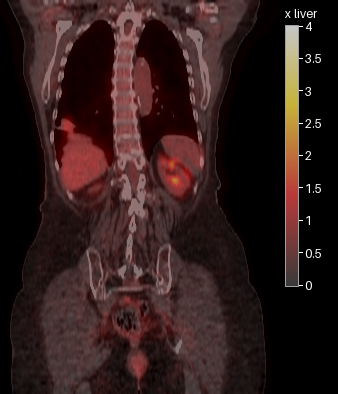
[18F]FDG PET/CT, coronal view; fused image.
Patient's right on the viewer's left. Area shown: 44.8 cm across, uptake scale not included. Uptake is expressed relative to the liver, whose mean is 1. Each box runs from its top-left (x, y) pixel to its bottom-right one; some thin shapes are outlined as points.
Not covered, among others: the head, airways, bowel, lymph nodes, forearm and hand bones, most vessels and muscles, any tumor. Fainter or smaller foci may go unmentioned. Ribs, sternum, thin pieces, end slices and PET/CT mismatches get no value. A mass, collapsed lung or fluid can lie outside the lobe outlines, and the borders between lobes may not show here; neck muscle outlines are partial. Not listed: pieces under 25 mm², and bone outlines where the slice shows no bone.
The plane lies in the back part of the trunk.
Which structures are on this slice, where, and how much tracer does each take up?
Left kidney, (157, 156) to (189, 196), mean uptake 1.1 times the liver's. Right kidney at (89, 184) to (99, 193). Liver (62, 134) to (106, 190): mean uptake on this slice 1.1 times the whole liver's mean. The left lower lobe is at (141, 59) to (196, 155) and (137, 50) to (140, 55), mean uptake 0.3 times the liver's. Right lower lobe, (55, 56) to (113, 162), mean uptake 0.3 times the liver's. The left upper lobe is at (139, 22) to (188, 90), mean uptake 0.2 times the liver's. Right upper lobe, (62, 22) to (113, 87), mean uptake 0.2 times the liver's. The spleen is at (161, 134) to (198, 174), mean uptake 0.7 times the liver's. Aorta, (133, 56) to (151, 115), mean uptake 0.7 times the liver's. Left deep back muscles, (135, 206) to (168, 259) and (135, 0) to (149, 12), mean uptake 0.3 times the liver's. Right deep back muscles, (90, 200) to (126, 265) and (109, 0) to (125, 12), mean uptake 0.3 times the liver's. Left gluteus maximus (173, 266) to (225, 387): mean uptake 0.2 times the liver's. Right gluteus maximus (43, 269) to (104, 393): mean uptake 0.2 times the liver's. The left gluteus medius is at (171, 250) to (185, 277), mean uptake 0.2 times the liver's. Right gluteus medius at (77, 253) to (88, 277). Left ilium (157, 244) to (171, 293): mean uptake 0.3 times the liver's. Left ischium: (174, 341) to (181, 352). The right ilium is at (86, 247) to (102, 296), mean uptake 0.3 times the liver's. The sacrum is at (103, 266) to (159, 299), mean uptake 0.3 times the liver's. Left clavicle at (196, 3) to (201, 12) and (187, 6) to (194, 12). Left humerus: (208, 16) to (216, 24). Left scapula outline (187, 28) (201, 28) (201, 55) (206, 63) (209, 81) (209, 99) (205, 108) (202, 108) (201, 105) (204, 88) (199, 56) (196, 44) (188, 37) and (202, 3) to (217, 15): mean uptake 0.3 times the liver's. Right scapula, outline (58, 19) (70, 22) (70, 27) (59, 38) (50, 72) (49, 96) (47, 102) (45, 102) (42, 96) (43, 81) (54, 55) (56, 22) and (44, 0) to (58, 5), mean uptake 0.3 times the liver's. Vertebrae (parts of 17 levels) (125, 3) to (133, 8) and (109, 6) to (116, 15) and (118, 9) to (149, 21) and (117, 22) to (138, 40) and (117, 38) to (134, 52) and (114, 53) to (132, 65) and (114, 66) to (131, 80) and (113, 81) to (132, 93) and (114, 94) to (132, 105) and (114, 106) to (135, 121) and (114, 122) to (138, 140) and (116, 138) to (142, 155) and (117, 156) to (142, 168) and (111, 175) to (130, 199) and (139, 175) to (145, 187) and (119, 191) to (124, 199) and (128, 191) to (154, 215) and (138, 194) to (140, 199) and (144, 210) to (147, 218) and (129, 216) to (135, 230) and (127, 235) to (132, 249) and (125, 250) to (131, 262): mean uptake 0.7 times the liver's. The right ribs are at (107, 19) to (118, 27) and (77, 25) to (88, 33) and (114, 34) to (118, 40) and (65, 44) to (72, 52) and (61, 59) to (65, 65) and (58, 72) to (62, 80) and (56, 88) to (61, 99) and (53, 109) to (55, 121) and (51, 131) to (53, 143) and (55, 159) to (58, 171) and (114, 166) to (118, 168) and (67, 191) to (71, 199). Left ribs: (152, 13) to (155, 18) and (137, 25) to (144, 30) and (173, 31) to (181, 40) and (135, 38) to (138, 43) and (183, 50) to (187, 58) and (187, 66) to (191, 74) and (189, 78) to (193, 87) and (190, 94) to (194, 102) and (194, 109) to (197, 121) and (198, 131) to (201, 143) and (200, 156) to (203, 168) and (194, 184) to (197, 193).
On PET there is increased uptake at (172, 178) to (176, 183), in or next to the left kidney (peak uptake 2.3 times the liver's mean).